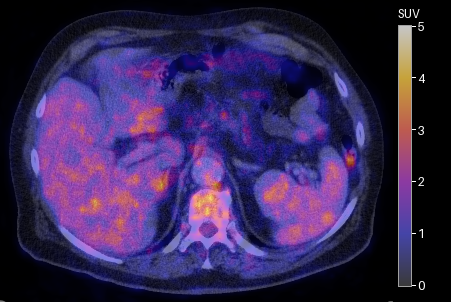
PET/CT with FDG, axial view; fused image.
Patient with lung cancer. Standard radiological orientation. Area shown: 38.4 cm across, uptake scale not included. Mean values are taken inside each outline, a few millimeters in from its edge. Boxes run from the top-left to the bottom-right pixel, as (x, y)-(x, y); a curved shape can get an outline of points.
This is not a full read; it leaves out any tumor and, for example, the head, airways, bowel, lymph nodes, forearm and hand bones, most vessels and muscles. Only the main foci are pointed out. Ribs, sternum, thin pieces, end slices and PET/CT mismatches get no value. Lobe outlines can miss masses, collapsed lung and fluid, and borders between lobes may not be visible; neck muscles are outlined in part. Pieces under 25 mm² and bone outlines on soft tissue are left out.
Abdomen.
Right adrenal gland at (160, 169)-(168, 198). Liver (38, 48)-(185, 252): SUVmean 1.8. Right lower lobe at (164, 234)-(171, 244). The spleen is at (254, 146)-(347, 244), SUVmean 2.0. Stomach, (149, 55)-(219, 108) and (240, 108)-(246, 116), SUVmean 1.0. Aorta, (192, 157)-(222, 185), SUVmean 1.6. Inferior vena cava at (158, 154)-(176, 167). The portal and splenic vein is at (120, 142)-(151, 165) and (294, 168)-(314, 182), SUVmean 1.6. Left deep back muscles, (212, 248)-(277, 275), SUVmean 1.0. Right deep back muscles, (138, 246)-(202, 275), SUVmean 0.7. Vertebrae (parts of two levels), (178, 189)-(234, 252) and (203, 260)-(211, 268), SUVmean 2.8. Right ribs at (37, 96)-(45, 116) and (32, 149)-(37, 175) and outline (61, 228) (97, 253) (122, 262) (109, 261) (86, 252) (70, 241) (61, 232) and (163, 235)-(181, 252). Left ribs at (335, 74)-(347, 96) and (357, 123)-(363, 145) and (317, 200)-(356, 242) and (229, 223)-(260, 255).